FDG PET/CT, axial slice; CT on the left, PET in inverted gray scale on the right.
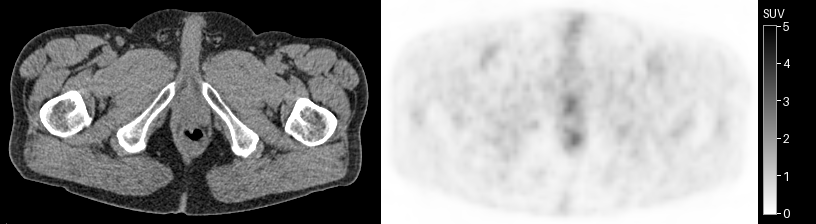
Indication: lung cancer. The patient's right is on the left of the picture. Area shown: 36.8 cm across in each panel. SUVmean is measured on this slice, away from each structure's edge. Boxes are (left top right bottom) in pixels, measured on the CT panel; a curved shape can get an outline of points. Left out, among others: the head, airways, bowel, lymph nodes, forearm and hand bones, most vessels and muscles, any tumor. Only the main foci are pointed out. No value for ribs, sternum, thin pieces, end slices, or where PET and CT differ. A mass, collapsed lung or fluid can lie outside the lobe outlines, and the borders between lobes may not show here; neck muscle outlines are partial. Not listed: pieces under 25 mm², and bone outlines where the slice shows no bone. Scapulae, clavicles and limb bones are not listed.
Pelvis.
Anatomy and uptake:
Left gluteus maximus: (212 150 344 199); SUVmean 0.5
Right gluteus maximus: (29 137 169 190); SUVmean 0.5
Left iliopsoas: (287 79 302 95)
Right iliopsoas: (79 71 86 91)
Left hip bone: outline 203,82 216,91 241,124 256,134 256,144 247,157 232,150 231,133 201,92; SUVmean 0.8
Right hip bone: outline 172,82 173,95 148,124 145,146 129,152 118,141 118,130 144,113 161,90; SUVmean 0.9